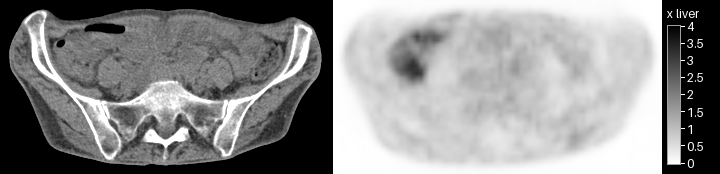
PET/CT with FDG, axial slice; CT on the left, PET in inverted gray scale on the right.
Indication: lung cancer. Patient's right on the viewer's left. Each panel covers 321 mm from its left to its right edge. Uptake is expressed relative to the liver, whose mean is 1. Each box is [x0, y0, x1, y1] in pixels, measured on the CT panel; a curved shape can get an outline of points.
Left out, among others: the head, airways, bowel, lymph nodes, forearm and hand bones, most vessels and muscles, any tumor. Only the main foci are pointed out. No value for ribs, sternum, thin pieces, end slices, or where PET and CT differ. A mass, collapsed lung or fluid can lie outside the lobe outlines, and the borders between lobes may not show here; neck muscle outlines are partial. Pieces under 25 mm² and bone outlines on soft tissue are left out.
Pelvic level.
| Structure | Location | Uptake |
|---|---|---|
| right iliac artery | [121, 59, 129, 70] | - |
| left iliac vein | [194, 75, 211, 89] | - |
| right iliac vein | [118, 75, 133, 89] | - |
| left paraspinal muscles | [171, 141, 212, 162] | about 0.7 x liver |
| right paraspinal muscles | [125, 143, 159, 163] | about 0.7 x liver |
| left gluteus maximus | [240, 126, 264, 143] | - |
| right gluteus maximus | [60, 124, 95, 151] | about 0.9 x liver |
| left gluteus medius | outline 311,61 312,75 258,126 244,131 245,119 254,104 271,89 301,72 | about 0.8 x liver |
| right gluteus medius | outline 19,61 35,70 84,116 90,134 77,131 51,108 40,90 20,74 | about 0.7 x liver |
| right gluteus minimus | [25, 42, 29, 55] | - |
| left psoas muscle | [207, 59, 232, 85] | about 0.6 x liver |
| left iliacus muscle | [233, 78, 270, 97] and [274, 62, 284, 74] | - |
| right psoas muscle | [97, 58, 122, 86] | about 0.6 x liver |
| right iliacus muscle | [68, 81, 98, 97] | - |
| left iliac bone | outline 297,22 312,32 303,65 289,77 271,85 247,107 239,122 232,151 229,155 222,155 214,146 214,135 227,115 228,102 259,92 284,71 290,60 294,24 | about 0.8 x liver |
| right iliac bone | outline 34,12 45,15 42,29 45,51 59,77 79,95 98,99 107,123 118,135 121,146 113,158 105,157 100,151 93,130 77,102 61,85 37,68 30,32 25,25 25,19 | about 0.7 x liver |
| sacrum | [102, 81, 227, 138] and outline 182,127 187,130 186,138 168,143 166,152 162,143 143,140 143,136 148,130 153,130 159,138 169,139 | about 1.0 x liver |
Further areas of uptake in the abdomen or pelvis: [61, 50, 91, 81], [77, 31, 109, 48] and [67, 40, 72, 47]; brightest of these: up to 3.3 x liver.